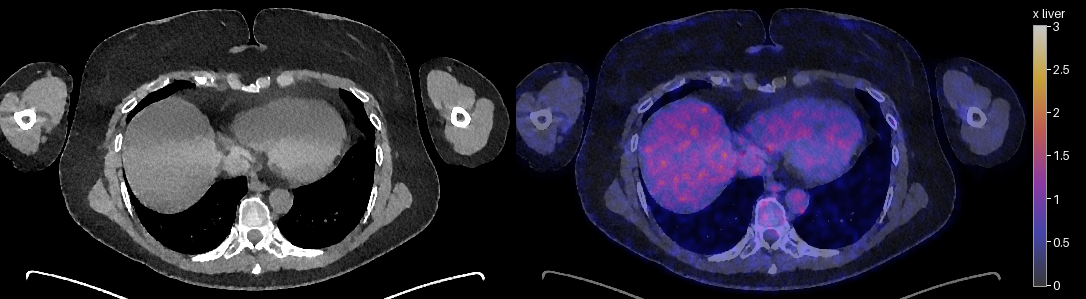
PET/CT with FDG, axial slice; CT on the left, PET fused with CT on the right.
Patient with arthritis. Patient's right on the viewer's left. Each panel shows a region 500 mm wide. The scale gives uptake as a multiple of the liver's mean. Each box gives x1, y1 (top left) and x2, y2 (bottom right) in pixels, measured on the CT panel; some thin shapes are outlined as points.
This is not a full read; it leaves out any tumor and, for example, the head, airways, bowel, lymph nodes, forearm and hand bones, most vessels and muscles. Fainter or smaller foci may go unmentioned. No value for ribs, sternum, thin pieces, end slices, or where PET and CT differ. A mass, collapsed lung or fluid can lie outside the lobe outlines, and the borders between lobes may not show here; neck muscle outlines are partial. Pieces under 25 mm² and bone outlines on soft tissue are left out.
Level of the lung bases and upper abdomen.
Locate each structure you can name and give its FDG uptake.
[{"structure": "liver", "location": "x1=123 y1=96 x2=225 y2=213", "uptake": "mean uptake on this slice 1.0 times the whole liver's mean"}, {"structure": "lower lobe of the left lung", "location": "x1=278 y1=139 x2=375 y2=249", "uptake": "about 0.3 x liver"}, {"structure": "lower lobe of the right lung", "location": "x1=130 y1=176 x2=246 y2=253", "uptake": "about 0.3 x liver"}, {"structure": "middle lobe of the right lung", "location": "outline 176,81 189,82 189,86 176,87 169,94 144,104 129,117 130,111 141,99"}, {"structure": "upper lobe of the left lung", "location": "outline 341,90 347,90 360,99 367,117 374,125 375,140 364,138"}, {"structure": "heart muscle", "location": "outline 320,103 333,106 344,117 347,125 344,148 317,178 310,181 284,178 269,162 269,145 301,112", "uptake": "about 0.7 x liver"}, {"structure": "right atrium", "location": "x1=221 y1=136 x2=248 y2=156"}, {"structure": "left ventricle", "location": "x1=281 y1=112 x2=339 y2=167", "uptake": "about 0.8 x liver"}, {"structure": "right ventricle", "location": "x1=234 y1=97 x2=319 y2=148", "uptake": "about 0.8 x liver"}, {"structure": "aorta", "location": "x1=269 y1=188 x2=292 y2=212", "uptake": "about 0.9 x liver"}, {"structure": "IVC", "location": "x1=222 y1=154 x2=248 y2=175", "uptake": "about 0.9 x liver"}, {"structure": "left paraspinal muscles", "location": "x1=260 y1=253 x2=308 y2=272", "uptake": "about 0.4 x liver"}, {"structure": "right paraspinal muscles", "location": "x1=214 y1=251 x2=251 y2=270", "uptake": "about 0.4 x liver"}, {"structure": "left humerus", "location": "x1=451 y1=105 x2=470 y2=127", "uptake": "about 0.2 x liver"}, {"structure": "right humerus", "location": "x1=14 y1=108 x2=36 y2=129", "uptake": "about 0.3 x liver"}, {"structure": "sternum", "location": "x1=241 y1=81 x2=262 y2=91"}, {"structure": "vertebrae (parts of two levels)", "location": "x1=224 y1=197 x2=285 y2=258 and x1=252 y1=262 x2=259 y2=273", "uptake": "about 0.8 x liver"}, {"structure": "right ribs", "location": "x1=149 y1=80 x2=166 y2=90 and x1=121 y1=99 x2=136 y2=113 and x1=115 y1=134 x2=122 y2=151 and x1=121 y1=183 x2=133 y2=218 and outline 233,228 236,228 237,236 224,253 213,259 195,261 193,257 221,246 231,235"}, {"structure": "left ribs", "location": "x1=351 y1=89 x2=368 y2=101 and x1=371 y1=114 x2=380 y2=128 and x1=375 y1=146 x2=382 y2=165 and x1=363 y1=188 x2=376 y2=222 and outline 275,229 283,241 298,248 317,249 319,253 311,256 288,254 281,241 274,237"}]